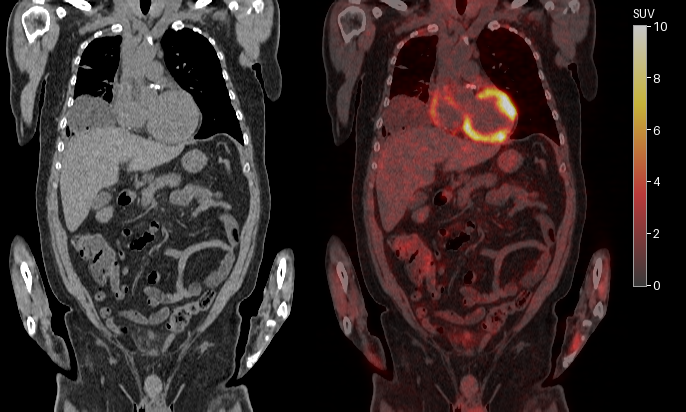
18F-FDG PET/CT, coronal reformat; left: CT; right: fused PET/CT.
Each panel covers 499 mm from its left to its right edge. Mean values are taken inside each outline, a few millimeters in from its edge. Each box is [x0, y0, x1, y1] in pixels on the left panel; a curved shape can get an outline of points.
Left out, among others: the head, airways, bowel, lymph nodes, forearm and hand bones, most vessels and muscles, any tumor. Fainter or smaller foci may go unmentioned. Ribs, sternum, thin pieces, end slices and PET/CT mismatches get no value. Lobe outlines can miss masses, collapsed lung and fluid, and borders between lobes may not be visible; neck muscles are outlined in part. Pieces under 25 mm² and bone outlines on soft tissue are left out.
The plane lies in the middle of the trunk.
The urinary bladder is at [148, 331, 153, 338]. Gallbladder, [92, 191, 109, 209], SUVmean 1.2. Liver [59, 125, 182, 231]: SUVmean 1.5. Left lower lobe, [195, 94, 243, 143], SUVmean 0.6. Right middle lobe, [74, 77, 112, 104], SUVmean 0.9. Left upper lobe, [161, 28, 228, 109], SUVmean 0.7. The right upper lobe is at [77, 36, 120, 78], SUVmean 0.5. Pancreas [141, 172, 180, 205]: SUVmean 1.2. The stomach is at [182, 148, 206, 171], SUVmean 2.0. Left thyroid lobe, [149, 0, 162, 18], SUVmean 1.6. The right thyroid lobe is at [128, 0, 142, 18], SUVmean 1.7. The myocardium is at outline 173,88 179,88 187,92 199,110 198,123 193,134 190,138 182,141 155,138 148,128 149,112 156,128 165,135 177,137 182,135 190,126 192,110 185,97 181,95 160,96 166,90 172,90, SUVmean 7.5. The right atrium is at [113, 86, 146, 130], SUVmean 2.2. Left ventricle [148, 96, 191, 136]: SUVmean 2.1. Aorta [131, 41, 154, 102]: SUVmean 0.9. Portal and splenic vein: [120, 159, 126, 164]. Pulmonary artery [143, 62, 161, 80]: SUVmean 0.9. Left clavicle: [196, 0, 210, 6]. Right clavicle [66, 0, 90, 10]: SUVmean 0.4. Left humerus: [252, 0, 262, 12] and [248, 7, 250, 12]. Right humerus [22, 6, 49, 42]: SUVmean 0.4. Left scapula: [229, 2, 237, 8]. Right scapula [56, 7, 64, 18] and [33, 0, 43, 5]: SUVmean 0.7. Right ribs: [112, 24, 121, 31] and [94, 32, 100, 36] and [82, 41, 86, 48] and [75, 56, 79, 63] and [71, 77, 75, 83] and [68, 97, 72, 106] and [61, 118, 65, 128] and [58, 140, 62, 149] and [56, 161, 60, 168]. Left ribs at [172, 21, 182, 29] and [193, 28, 201, 33] and [209, 37, 213, 44] and [218, 52, 221, 59] and [222, 71, 227, 80] and [229, 92, 234, 98] and [236, 110, 241, 119] and [244, 133, 246, 143] and [244, 163, 248, 171].